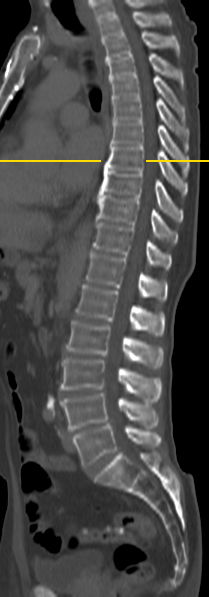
The yellow line on this side view shows where the following axial slice lies.
The slice is at T8.
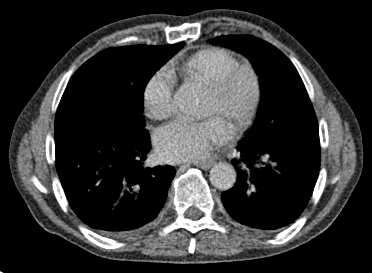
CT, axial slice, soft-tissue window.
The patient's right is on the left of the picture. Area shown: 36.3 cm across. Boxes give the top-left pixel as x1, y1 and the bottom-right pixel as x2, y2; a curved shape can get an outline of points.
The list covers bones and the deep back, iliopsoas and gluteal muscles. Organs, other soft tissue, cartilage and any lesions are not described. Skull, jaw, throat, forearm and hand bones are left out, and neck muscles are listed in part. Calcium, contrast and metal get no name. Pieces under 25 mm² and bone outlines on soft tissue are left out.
| Structure | Location |
|---|---|
| part of T7 | x1=188 y1=238 x2=195 y2=252 |
| T8 vertebra | x1=159 y1=170 x2=227 y2=235 |
| left 5th rib | x1=292 y1=59 x2=312 y2=99 |
| left 6th rib | x1=320 y1=120 x2=328 y2=147 |
| left 7th rib | x1=313 y1=170 x2=325 y2=203 |
| left 8th rib | outline 301,219 305,219 302,226 288,240 283,243 270,243 269,241 278,234 |
| right 5th rib | x1=52 y1=71 x2=71 y2=110 |
| right 6th rib | x1=46 y1=136 x2=54 y2=163 |
| right 7th rib | x1=53 y1=179 x2=66 y2=212 |
| right 8th rib | outline 81,228 123,244 117,247 99,246 90,240 82,232 |
| sternum | x1=165 y1=22 x2=200 y2=42 |
| right scapula | x1=35 y1=181 x2=44 y2=190 |
| left deep back muscles | x1=198 y1=231 x2=242 y2=252 |
| right deep back muscles | x1=146 y1=231 x2=188 y2=252 |